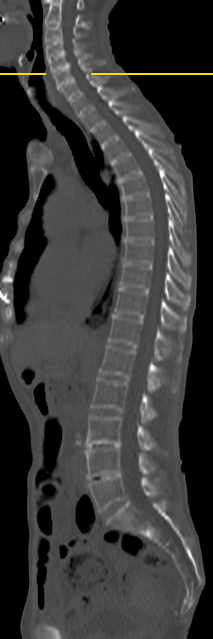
The yellow line on this side view shows where the following axial slice lies.
Level: C6.
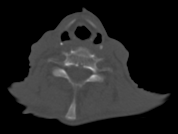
Transverse CT slice, bone window.
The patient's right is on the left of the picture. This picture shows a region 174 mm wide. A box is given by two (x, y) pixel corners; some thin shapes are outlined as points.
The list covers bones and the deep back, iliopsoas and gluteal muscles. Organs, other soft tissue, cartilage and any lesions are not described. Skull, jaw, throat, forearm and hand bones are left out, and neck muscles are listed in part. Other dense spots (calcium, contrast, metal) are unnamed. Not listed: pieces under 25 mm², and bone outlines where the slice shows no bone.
Structures:
- C6: (48, 49)-(110, 71) and (85, 74)-(100, 81) and (56, 74)-(69, 78)
- Part of C7: (66, 101)-(75, 119) and (53, 68)-(66, 74)
- Left paraspinal muscles (part): (81, 89)-(106, 111)
- Right paraspinal muscles (part): (42, 85)-(66, 108)